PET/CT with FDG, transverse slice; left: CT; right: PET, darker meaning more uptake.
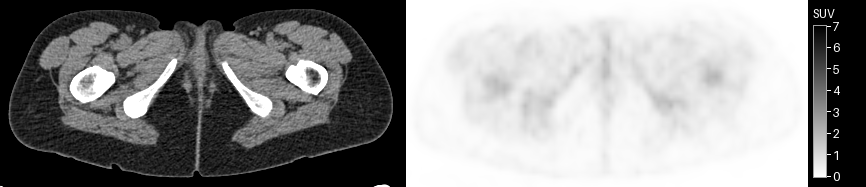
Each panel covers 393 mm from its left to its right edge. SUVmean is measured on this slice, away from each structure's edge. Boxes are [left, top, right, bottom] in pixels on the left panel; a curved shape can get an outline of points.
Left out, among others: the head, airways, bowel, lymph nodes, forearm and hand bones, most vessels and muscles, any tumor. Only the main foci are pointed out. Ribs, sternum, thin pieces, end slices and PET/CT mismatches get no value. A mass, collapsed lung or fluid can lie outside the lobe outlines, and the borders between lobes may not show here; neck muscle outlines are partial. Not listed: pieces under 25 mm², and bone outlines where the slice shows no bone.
Pelvic level.
The left gluteus maximus is at [237, 103, 327, 147], SUVmean 0.5. The right gluteus maximus is at [65, 108, 156, 144], SUVmean 0.6. The right iliopsoas is at [97, 52, 110, 65]. Left inferior pubic (ischiopubic) ramus and ischium outline 222,63 227,63 237,80 249,91 270,100 271,108 265,116 249,107 223,70: SUVmean 1.6. The right inferior pubic (ischiopubic) ramus and ischium are at outline 174,58 173,71 150,98 145,113 129,116 123,105 126,98 153,85, SUVmean 1.3. Left femur [286, 60, 327, 94]: SUVmean 1.3. Right femur, [69, 66, 113, 103], SUVmean 1.3.